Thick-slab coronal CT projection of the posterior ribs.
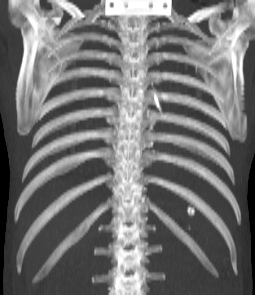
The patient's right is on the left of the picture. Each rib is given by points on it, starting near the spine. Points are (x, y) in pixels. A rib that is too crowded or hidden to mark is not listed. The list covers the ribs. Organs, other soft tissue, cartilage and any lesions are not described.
Right 1st rib: (104, 8)
Right 2nd rib: (83, 14)
Right 3rd rib: (104, 24) (82, 23)
Right 4th rib: (104, 38) (83, 35)
Right 5th rib: (104, 55) (84, 54)
Right 6th rib: (105, 74) (84, 71) (63, 76)
Right 7th rib: (104, 92) (83, 94) (62, 99)
Right 8th rib: (102, 112) (81, 115) (60, 122)
Right 9th rib: (100, 133) (79, 137) (58, 145)
Right 10th rib: (99, 153) (78, 159) (57, 168)
Right 11th rib: (99, 180) (78, 190) (58, 204)
Right 12th rib: (99, 210) (79, 231) (58, 251)
Left 1st rib: (163, 7)
Left 3rd rib: (162, 27) (204, 37)
Left 4th rib: (162, 40) (183, 40)
Left 5th rib: (163, 56) (184, 59)
Left 6th rib: (163, 76) (184, 79) (204, 87)
Left 7th rib: (162, 95) (182, 99) (203, 106)
Left 8th rib: (160, 116) (181, 120) (201, 127)
Left 9th rib: (158, 136) (179, 140) (199, 148)
Left 10th rib: (157, 156) (178, 160) (198, 169)
Left 11th rib: (157, 180) (178, 189) (199, 203)
Left 12th rib: (158, 211) (179, 231) (200, 254)